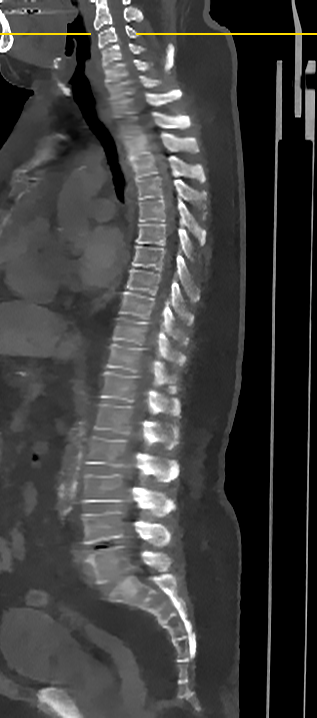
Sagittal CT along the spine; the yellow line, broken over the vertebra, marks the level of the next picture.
Level: C3.
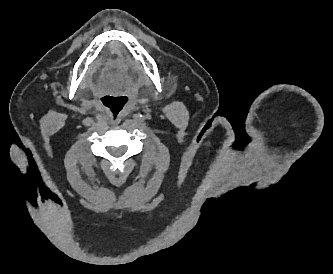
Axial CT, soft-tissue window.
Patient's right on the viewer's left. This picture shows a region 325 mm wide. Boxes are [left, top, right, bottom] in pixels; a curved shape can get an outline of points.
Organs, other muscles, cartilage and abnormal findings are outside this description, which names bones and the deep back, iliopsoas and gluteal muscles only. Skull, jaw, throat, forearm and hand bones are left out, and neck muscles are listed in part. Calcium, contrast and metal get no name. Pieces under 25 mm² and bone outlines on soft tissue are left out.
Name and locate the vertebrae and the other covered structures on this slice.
C3: [87, 129, 146, 173]